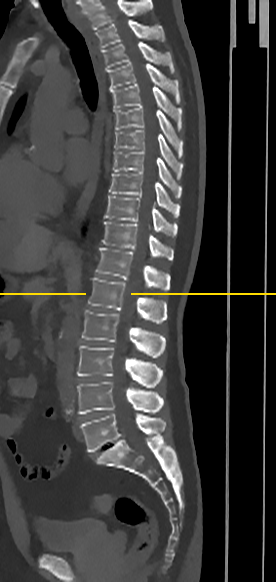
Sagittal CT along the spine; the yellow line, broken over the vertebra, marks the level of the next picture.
Level: L1.
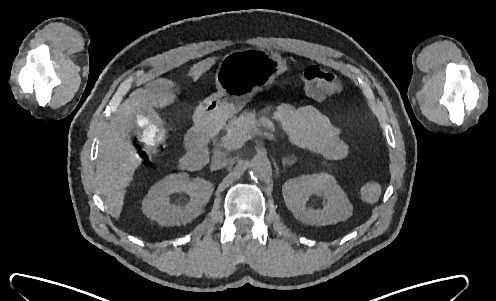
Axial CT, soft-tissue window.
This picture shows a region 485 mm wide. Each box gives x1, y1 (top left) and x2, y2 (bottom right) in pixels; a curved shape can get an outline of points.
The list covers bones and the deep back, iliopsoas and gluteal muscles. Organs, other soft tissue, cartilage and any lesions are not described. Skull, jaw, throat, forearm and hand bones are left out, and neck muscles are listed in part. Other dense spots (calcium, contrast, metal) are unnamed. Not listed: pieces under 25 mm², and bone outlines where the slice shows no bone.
On this slice:
L1 vertebra: x1=206 y1=184 x2=281 y2=241
Left 9th rib: x1=385 y1=126 x2=394 y2=147
Left 10th rib: x1=384 y1=186 x2=392 y2=202
Left 11th rib: x1=339 y1=232 x2=355 y2=244
Left 12th rib: x1=298 y1=237 x2=314 y2=245
Right 9th rib: x1=91 y1=139 x2=97 y2=159
Right 10th rib: x1=93 y1=195 x2=103 y2=210
Right 11th rib: x1=128 y1=236 x2=143 y2=245
Right 12th rib: x1=173 y1=236 x2=190 y2=245
Left humerus: x1=440 y1=62 x2=473 y2=123
Right humerus: x1=24 y1=44 x2=60 y2=104
Left deep back muscles: x1=252 y1=237 x2=328 y2=273
Right deep back muscles: x1=153 y1=239 x2=238 y2=275
Left psoas: x1=270 y1=205 x2=275 y2=218
Right psoas: x1=212 y1=202 x2=220 y2=219